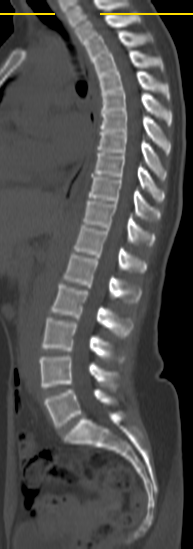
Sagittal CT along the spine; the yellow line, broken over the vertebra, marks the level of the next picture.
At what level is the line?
The line runs through the body of T1.
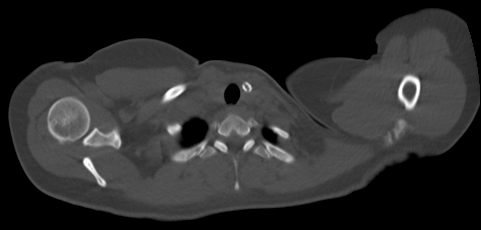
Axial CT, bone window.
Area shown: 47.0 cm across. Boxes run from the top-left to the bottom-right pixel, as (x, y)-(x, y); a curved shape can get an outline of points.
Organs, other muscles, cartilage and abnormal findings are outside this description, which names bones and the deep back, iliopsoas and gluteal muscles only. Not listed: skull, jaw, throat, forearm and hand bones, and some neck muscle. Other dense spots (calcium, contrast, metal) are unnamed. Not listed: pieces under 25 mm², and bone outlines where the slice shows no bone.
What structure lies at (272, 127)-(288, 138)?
Left 1st rib.
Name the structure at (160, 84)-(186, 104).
Right clavicle.
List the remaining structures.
Right scapula: (80, 126)-(120, 149) and (83, 156)-(105, 186)
Left clavicle: (384, 131)-(391, 144)
Right humerus: (47, 96)-(90, 144)
Left scapula: (394, 120)-(410, 137)
Left 2nd rib: (263, 142)-(292, 161)
Right 2nd rib: outline (208, 140) (206, 146) (188, 160) (173, 160) (173, 154) (178, 151) (189, 150)
Left deep back muscles: (241, 156)-(268, 184)
Left humerus: (398, 73)-(420, 112)
Right deep back muscles: (201, 154)-(229, 183)
Right 1st rib: (167, 124)-(180, 135)
Part of T2: (253, 145)-(269, 158) and (200, 147)-(216, 158) and (215, 141)-(225, 144) and (246, 139)-(254, 143)
T1 vertebra: (218, 116)-(249, 135) and (215, 145)-(226, 152) and (243, 144)-(252, 150)